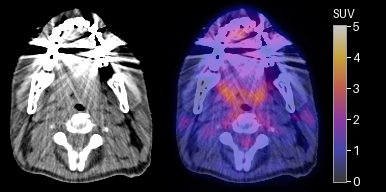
[18F]FDG PET/CT, axial slice; left: CT; right: fused PET/CT.
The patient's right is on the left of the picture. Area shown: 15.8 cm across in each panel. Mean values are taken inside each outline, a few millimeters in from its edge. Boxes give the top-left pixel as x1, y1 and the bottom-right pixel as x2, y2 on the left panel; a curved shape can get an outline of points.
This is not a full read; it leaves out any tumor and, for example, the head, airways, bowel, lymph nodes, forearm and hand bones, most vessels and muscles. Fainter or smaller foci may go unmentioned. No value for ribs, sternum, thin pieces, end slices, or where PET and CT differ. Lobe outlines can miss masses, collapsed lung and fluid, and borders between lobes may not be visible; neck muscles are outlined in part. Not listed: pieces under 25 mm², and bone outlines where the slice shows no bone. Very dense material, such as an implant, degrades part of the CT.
Level of the upper cervical spine.
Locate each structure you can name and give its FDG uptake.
Cervical vertebrae (parts of two levels): x1=72 y1=113 x2=87 y2=123 and x1=82 y1=121 x2=92 y2=132 and x1=67 y1=124 x2=74 y2=131 and x1=55 y1=132 x2=64 y2=141 and x1=92 y1=135 x2=101 y2=143 and outline 61,138 66,139 67,145 78,153 90,141 98,142 100,145 87,152 83,169 77,166 72,169 68,161 68,150 58,143.
Focal uptake at the level of the upper neck, near the midline, in front of the spine, at x1=53 y1=85 x2=98 y2=104: peak SUV 3.2 in this picture.